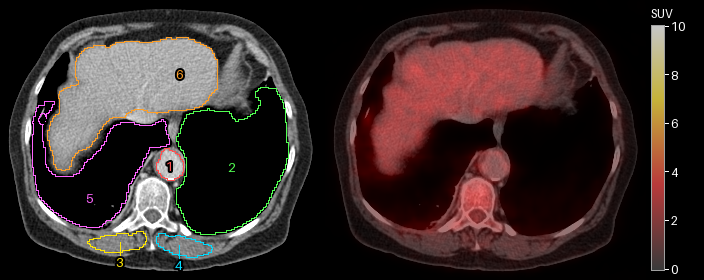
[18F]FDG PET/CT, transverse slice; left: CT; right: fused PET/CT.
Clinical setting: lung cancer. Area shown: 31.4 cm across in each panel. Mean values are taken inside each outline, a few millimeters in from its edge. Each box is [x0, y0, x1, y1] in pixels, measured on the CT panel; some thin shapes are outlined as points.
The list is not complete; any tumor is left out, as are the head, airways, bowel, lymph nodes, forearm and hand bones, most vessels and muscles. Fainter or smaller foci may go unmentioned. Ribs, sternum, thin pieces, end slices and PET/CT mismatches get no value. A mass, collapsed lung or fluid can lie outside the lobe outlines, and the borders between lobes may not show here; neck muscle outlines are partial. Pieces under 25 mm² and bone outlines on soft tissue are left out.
Lower chest and upper abdomen.
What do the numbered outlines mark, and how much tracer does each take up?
1: aorta, SUVmean 1.7, below the liver
2: left lower lobe, SUVmean 0.3, well below the liver
3: right deep back muscles, SUVmean 1.0
4: left deep back muscles, SUVmean 1.0
5: right lower lobe, SUVmean 0.5, well below the liver
6: liver, SUVmean 2.6
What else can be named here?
Left upper lobe: [261, 81, 274, 87]
Inferior vena cava: [126, 110, 157, 123]; SUVmean 1.2, below the liver
Vertebra: [129, 178, 175, 230]; SUVmean 3.1
Right ribs: [35, 78, 43, 93] and [26, 118, 31, 143] and [38, 199, 63, 223] and [113, 215, 133, 231]
Left ribs: [284, 101, 291, 115] and [287, 145, 294, 170] and [230, 218, 259, 235] and [174, 224, 191, 235]